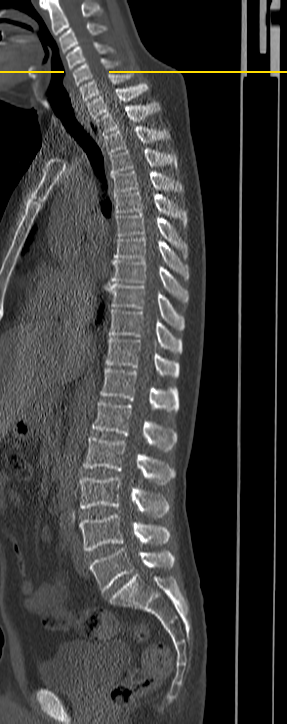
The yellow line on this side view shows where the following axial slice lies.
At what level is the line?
Level: C5.
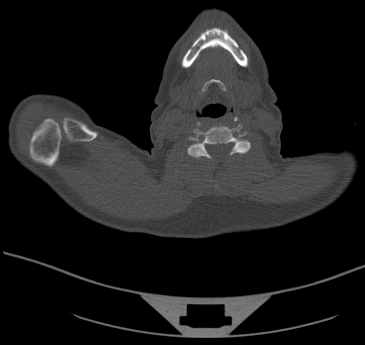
CT, axial slice, bone window.
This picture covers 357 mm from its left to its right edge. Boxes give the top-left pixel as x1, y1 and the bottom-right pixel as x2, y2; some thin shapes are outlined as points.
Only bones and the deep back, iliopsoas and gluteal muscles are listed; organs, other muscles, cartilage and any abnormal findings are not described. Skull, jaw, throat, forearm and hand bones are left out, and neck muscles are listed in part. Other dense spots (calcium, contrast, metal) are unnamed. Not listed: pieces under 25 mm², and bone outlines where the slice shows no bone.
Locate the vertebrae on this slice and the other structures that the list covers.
C5: x1=188 y1=124 x2=249 y2=157 and x1=190 y1=137 x2=198 y2=140. Right clavicle: x1=63 y1=119 x2=97 y2=140. The right scapula is at x1=30 y1=119 x2=61 y2=167. Left paraspinal muscles (part) at x1=228 y1=164 x2=247 y2=187. Right paraspinal muscles (part): x1=188 y1=171 x2=207 y2=187.